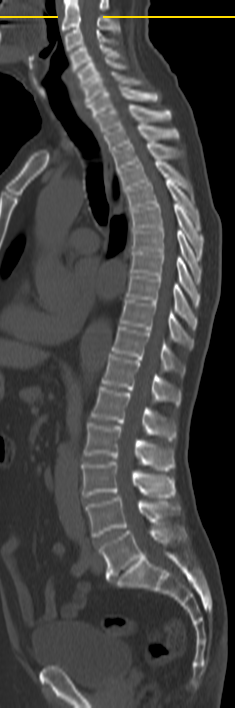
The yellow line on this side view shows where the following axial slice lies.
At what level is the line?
The line runs through the body of C2.
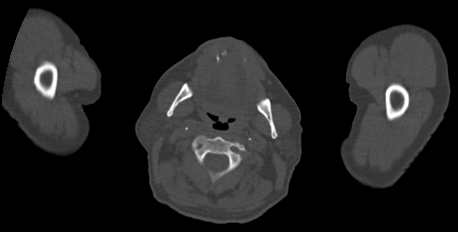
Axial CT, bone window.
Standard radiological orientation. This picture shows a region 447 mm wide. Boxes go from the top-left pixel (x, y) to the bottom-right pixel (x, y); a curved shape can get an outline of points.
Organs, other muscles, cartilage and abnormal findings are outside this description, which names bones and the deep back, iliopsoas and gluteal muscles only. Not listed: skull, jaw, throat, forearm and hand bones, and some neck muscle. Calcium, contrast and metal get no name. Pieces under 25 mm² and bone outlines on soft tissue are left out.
| Structure | Location |
|---|---|
| C2 vertebra | (191, 135) to (249, 187) |
| left humerus | (385, 82) to (409, 121) |
| right humerus | (34, 60) to (57, 99) |